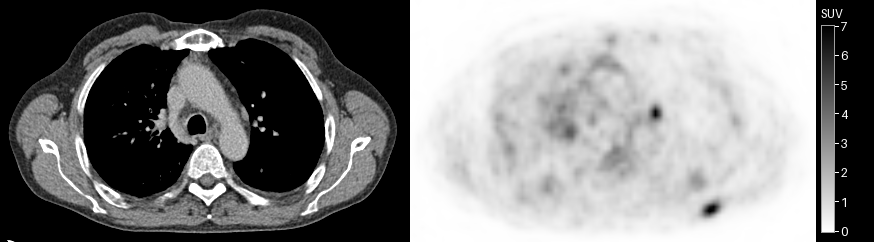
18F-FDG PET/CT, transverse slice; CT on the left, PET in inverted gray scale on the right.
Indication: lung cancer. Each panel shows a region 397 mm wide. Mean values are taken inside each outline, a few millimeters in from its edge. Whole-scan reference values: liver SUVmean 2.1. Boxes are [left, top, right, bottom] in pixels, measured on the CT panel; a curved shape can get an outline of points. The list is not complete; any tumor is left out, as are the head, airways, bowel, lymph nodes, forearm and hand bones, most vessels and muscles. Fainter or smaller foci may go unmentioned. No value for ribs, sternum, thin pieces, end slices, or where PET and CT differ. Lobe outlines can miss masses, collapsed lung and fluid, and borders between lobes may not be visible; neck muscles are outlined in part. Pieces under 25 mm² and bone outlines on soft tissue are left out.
Thoracic level.
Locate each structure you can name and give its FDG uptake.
The left lower lobe is at [233, 151, 319, 192], SUVmean 1.1, below the liver. Right lower lobe, [98, 153, 189, 194], SUVmean 1.2, below the liver. The left upper lobe is at [210, 39, 323, 155], SUVmean 0.8, well below the liver. The right upper lobe is at [84, 45, 191, 171], SUVmean 1.3, below the liver. Aorta [180, 65, 248, 160]: SUVmean 1.4, below the liver. Left deep back muscles [213, 196, 249, 218]: SUVmean 1.0. Right deep back muscles [167, 196, 203, 220]: SUVmean 1.0. Left scapula at outline 360,137 368,137 369,141 362,149 357,150 352,155 351,164 347,172 333,187 318,198 316,209 306,212 308,206 317,196 331,187 346,170 350,159 351,144 355,139. The right scapula is at outline 41,139 50,140 55,144 62,173 81,192 91,197 103,211 95,211 91,200 79,193 62,176 56,156 43,150 39,142. Sternum: [177, 29, 220, 50]. Vertebra [188, 144, 224, 179] and [188, 186, 226, 205]: SUVmean 2.6. Right ribs: [78, 65, 103, 110] and [76, 138, 89, 174] and [96, 184, 128, 207] and [162, 191, 177, 200]. Left ribs: [295, 59, 322, 98] and [326, 116, 334, 154] and [306, 165, 323, 192] and [226, 174, 268, 204].
A focus of increased uptake lies in the chest, left of the midline, next to the left scapula, at [292, 201, 309, 216]; peak above SUV 7, the top of the scale. Focal uptake in the chest, left of the midline, next to the left upper lobe and the aorta, at [240, 104, 251, 121]: peak above SUV 7, the top of the scale. There is a focus of increased uptake in the right lung field, in or next to the right upper lobe (peak SUV 4.5 in this picture), at [137, 101, 167, 140]. There is a focus of increased uptake in the right lung field, in or next to the right upper lobe (peak SUV 3.3 in this picture), at [151, 67, 157, 72].